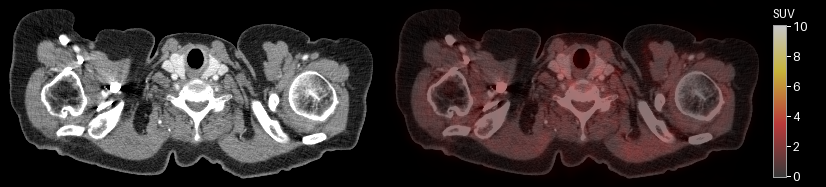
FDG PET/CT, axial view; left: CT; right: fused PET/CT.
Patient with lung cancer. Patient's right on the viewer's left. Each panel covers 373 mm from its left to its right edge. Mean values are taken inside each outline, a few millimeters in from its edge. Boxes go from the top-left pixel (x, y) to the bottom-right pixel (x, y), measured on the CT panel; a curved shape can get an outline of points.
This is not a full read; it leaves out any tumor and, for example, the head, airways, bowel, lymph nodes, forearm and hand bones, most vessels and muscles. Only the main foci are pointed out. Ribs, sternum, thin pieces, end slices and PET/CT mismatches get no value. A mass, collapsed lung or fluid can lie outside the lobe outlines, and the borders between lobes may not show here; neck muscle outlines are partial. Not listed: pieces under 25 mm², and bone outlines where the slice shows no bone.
The slice passes through the lower neck.
The left thyroid lobe is at (203, 56) to (219, 78). The right thyroid lobe is at (170, 53) to (184, 78). Left deep back muscles (part), (203, 114) to (227, 138), SUVmean about 1.0. Right deep back muscles (part) (163, 111) to (188, 135): SUVmean about 1.1. The left clavicle is at outline (254, 103) (258, 103) (280, 124) (288, 141) (278, 141) (267, 132) (254, 110). Right clavicle, (89, 102) to (123, 137), SUVmean about 0.9. Left humerus, (289, 71) to (336, 121), SUVmean about 0.4. The right humerus is at (41, 67) to (86, 118), SUVmean about 0.7. The left scapula is at (303, 133) to (324, 143) and (269, 96) to (277, 109). The right scapula is at (58, 120) to (86, 135) and (103, 91) to (108, 97). Cervical vertebra: outline (185, 87) (194, 94) (210, 87) (216, 99) (226, 94) (232, 96) (225, 100) (221, 109) (211, 107) (196, 126) (192, 116) (166, 99) (169, 94) (178, 97).